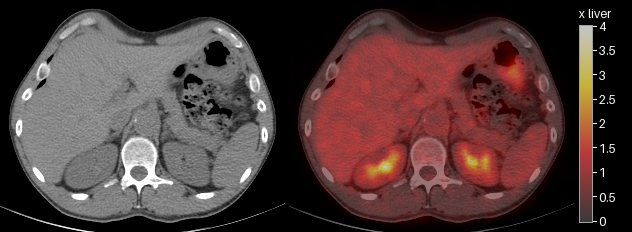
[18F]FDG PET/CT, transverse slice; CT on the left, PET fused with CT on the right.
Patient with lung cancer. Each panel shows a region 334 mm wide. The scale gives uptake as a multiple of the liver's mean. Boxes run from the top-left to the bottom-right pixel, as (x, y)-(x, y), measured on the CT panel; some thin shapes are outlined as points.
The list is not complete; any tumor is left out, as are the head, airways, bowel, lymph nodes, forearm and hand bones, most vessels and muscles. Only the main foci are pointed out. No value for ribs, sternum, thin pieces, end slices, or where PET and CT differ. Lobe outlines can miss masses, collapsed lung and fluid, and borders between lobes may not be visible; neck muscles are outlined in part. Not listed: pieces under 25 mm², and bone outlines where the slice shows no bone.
Abdomen.
| Structure | Location | Uptake |
|---|---|---|
| left adrenal gland | (163, 130)-(172, 137) | - |
| right adrenal gland | (107, 130)-(120, 139) | - |
| left kidney | (164, 143)-(207, 185) | mean uptake 1.7 times the liver's |
| right kidney | (66, 145)-(115, 187) | mean uptake 1.7 times the liver's |
| liver | (24, 30)-(207, 183) | here 1.0 times the whole liver's mean |
| pancreas | outline (166, 95) (171, 95) (179, 103) (185, 123) (216, 138) (216, 146) (209, 147) (177, 137) (168, 124) (170, 112) (163, 103) | mean uptake 0.9 times the liver's |
| spleen | (211, 122)-(257, 187) | mean uptake 0.9 times the liver's |
| stomach | (184, 40)-(238, 84) | mean uptake 1.0 times the liver's |
| aorta | (134, 109)-(160, 135) | mean uptake 0.8 times the liver's |
| inferior vena cava | (109, 111)-(130, 129) | mean uptake 1.0 times the liver's |
| left deep back muscles | (143, 186)-(200, 212) | mean uptake 0.4 times the liver's |
| right deep back muscles | (76, 188)-(134, 212) | mean uptake 0.5 times the liver's |
| vertebra | (121, 138)-(171, 192) | mean uptake 0.8 times the liver's |
| right ribs | (36, 64)-(46, 79) and (22, 89)-(30, 99) and (16, 120)-(21, 135) and (33, 167)-(43, 181) and (71, 193)-(86, 199) | - |
| left ribs | (250, 77)-(259, 90) and (258, 100)-(265, 111) and (262, 128)-(267, 141) and (241, 168)-(250, 181) and (197, 193)-(213, 198) | - |
Increased uptake in or close to the left kidney lies at (175, 151)-(199, 169); peak uptake 3.3 times the liver's mean. On PET there is increased uptake at (79, 154)-(108, 176), in or next to the right kidney (peak uptake 3.7 times the liver's mean).